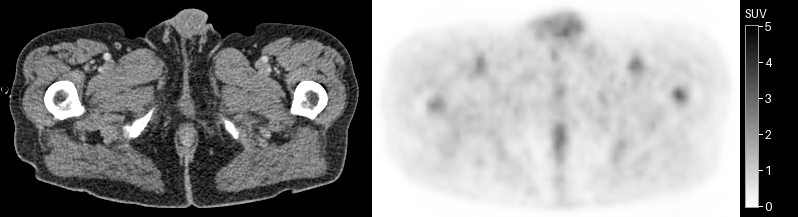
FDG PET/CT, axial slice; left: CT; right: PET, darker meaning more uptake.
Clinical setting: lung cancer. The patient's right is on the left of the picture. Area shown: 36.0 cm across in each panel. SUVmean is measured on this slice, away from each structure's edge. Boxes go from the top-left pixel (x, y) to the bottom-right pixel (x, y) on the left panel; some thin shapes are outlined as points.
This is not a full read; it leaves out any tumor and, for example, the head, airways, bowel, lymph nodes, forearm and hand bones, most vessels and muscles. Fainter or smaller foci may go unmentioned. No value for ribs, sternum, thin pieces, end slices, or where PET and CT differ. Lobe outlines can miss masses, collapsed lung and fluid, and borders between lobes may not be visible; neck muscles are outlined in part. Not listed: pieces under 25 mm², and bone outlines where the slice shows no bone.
Pelvic level.
On this slice:
Left gluteus maximus: (218, 131) to (321, 190); SUVmean 0.8
Right gluteus maximus: (46, 133) to (161, 190); SUVmean 0.7
Left ischium: (223, 119) to (237, 138)
Right ischium: (126, 111) to (151, 136)
Left femur: (290, 80) to (327, 118); SUVmean 1.3
Right femur: (44, 80) to (84, 119); SUVmean 1.2